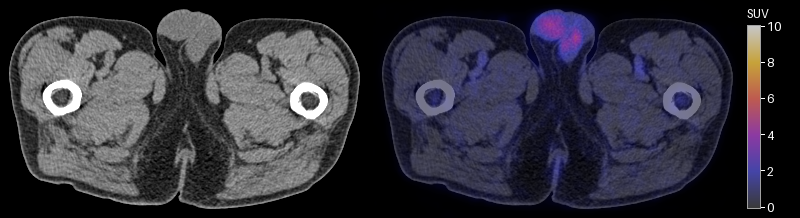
PET/CT with FDG, transverse slice; left: CT; right: fused PET/CT.
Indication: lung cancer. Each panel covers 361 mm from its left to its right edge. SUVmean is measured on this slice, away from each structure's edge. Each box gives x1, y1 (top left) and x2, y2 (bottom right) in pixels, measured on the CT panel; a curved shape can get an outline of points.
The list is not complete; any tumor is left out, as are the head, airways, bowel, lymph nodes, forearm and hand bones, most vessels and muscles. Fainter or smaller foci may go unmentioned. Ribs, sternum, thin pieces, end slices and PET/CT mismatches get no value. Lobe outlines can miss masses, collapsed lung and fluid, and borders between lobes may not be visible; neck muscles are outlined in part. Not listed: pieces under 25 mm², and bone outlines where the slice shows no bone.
Upper thighs.
[{"structure": "left gluteus maximus", "location": "x1=230 y1=134 x2=322 y2=193", "uptake": "SUVmean about 0.5"}, {"structure": "right gluteus maximus", "location": "x1=44 y1=131 x2=129 y2=189", "uptake": "SUVmean about 0.4"}, {"structure": "left femur", "location": "x1=290 y1=82 x2=327 y2=118", "uptake": "SUVmean about 0.8"}, {"structure": "right femur", "location": "x1=43 y1=79 x2=81 y2=115", "uptake": "SUVmean about 0.7"}]
A focus of increased uptake lies in the region below the hip bones, left of the midline, at x1=201 y1=34 x2=205 y2=42; peak SUV 4.7 in this picture. Focal uptake in the region below the hip bones, near the midline, at x1=172 y1=21 x2=181 y2=28: peak SUV 4.5 in this picture.